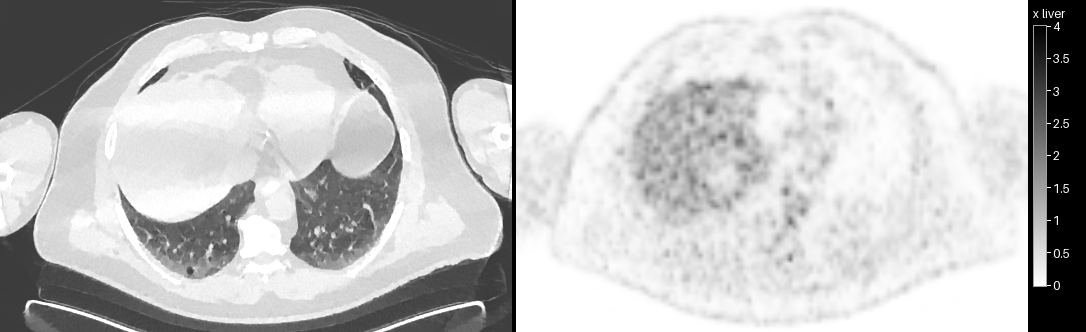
[18F]FDG PET/CT, axial view (lung window); left: CT; right: PET, darker meaning more uptake.
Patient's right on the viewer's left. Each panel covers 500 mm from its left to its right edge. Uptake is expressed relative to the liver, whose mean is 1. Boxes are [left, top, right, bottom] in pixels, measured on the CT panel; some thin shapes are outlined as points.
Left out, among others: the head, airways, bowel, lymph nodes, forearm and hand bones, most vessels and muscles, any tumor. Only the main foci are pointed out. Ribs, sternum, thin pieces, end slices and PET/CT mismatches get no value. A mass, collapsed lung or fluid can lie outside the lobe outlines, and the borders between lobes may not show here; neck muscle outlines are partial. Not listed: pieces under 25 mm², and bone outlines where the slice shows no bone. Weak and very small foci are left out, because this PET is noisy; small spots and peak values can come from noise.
Level of the lung bases and upper abdomen.
[{"structure": "liver", "location": "[124, 75, 274, 140] and [115, 151, 231, 222] and [254, 126, 270, 137]", "uptake": "here 1.1 times the whole liver's mean"}, {"structure": "lower lobe of the left lung", "location": "[290, 132, 403, 270] and [385, 105, 390, 113]", "uptake": "about 0.3 x liver"}, {"structure": "lower lobe of the right lung", "location": "[120, 180, 254, 279]", "uptake": "about 0.4 x liver"}, {"structure": "middle lobe of the right lung", "location": "[146, 68, 165, 82]"}, {"structure": "upper lobe of the left lung", "location": "outline 344,59 360,66 380,86 389,105 384,105 374,91 359,87 353,81"}, {"structure": "heart muscle", "location": "[277, 83, 336, 169]", "uptake": "about 0.5 x liver"}, {"structure": "left ventricle", "location": "[292, 133, 311, 152]"}, {"structure": "right ventricle", "location": "[249, 66, 316, 129]", "uptake": "about 0.3 x liver"}, {"structure": "aorta", "location": "[265, 192, 294, 219]", "uptake": "about 1.0 x liver"}, {"structure": "IVC", "location": "[226, 154, 257, 184]"}, {"structure": "left paraspinal muscles", "location": "[271, 273, 319, 295]", "uptake": "about 0.5 x liver"}, {"structure": "right paraspinal muscles", "location": "[215, 273, 260, 299]", "uptake": "about 0.3 x liver"}, {"structure": "left humerus", "location": "[493, 123, 511, 148]", "uptake": "about 0.3 x liver"}, {"structure": "right humerus", "location": "[0, 163, 13, 188]", "uptake": "about 0.5 x liver"}, {"structure": "sternum", "location": "[245, 34, 263, 50]"}, {"structure": "vertebra", "location": "[241, 215, 283, 256] and [245, 263, 283, 273]", "uptake": "about 0.6 x liver"}, {"structure": "right ribs", "location": "[140, 58, 162, 85] and [104, 123, 116, 158] and outline 117,204 130,224 137,245 146,259 180,283 174,283 164,277 135,248 121,226 115,209 and [241, 250, 245, 257]"}, {"structure": "left ribs", "location": "[361, 62, 388, 94] and [400, 129, 410, 160] and outline 401,203 399,217 385,242 362,268 353,275 348,275 358,266 362,266 368,256 375,251 394,214 395,207"}]